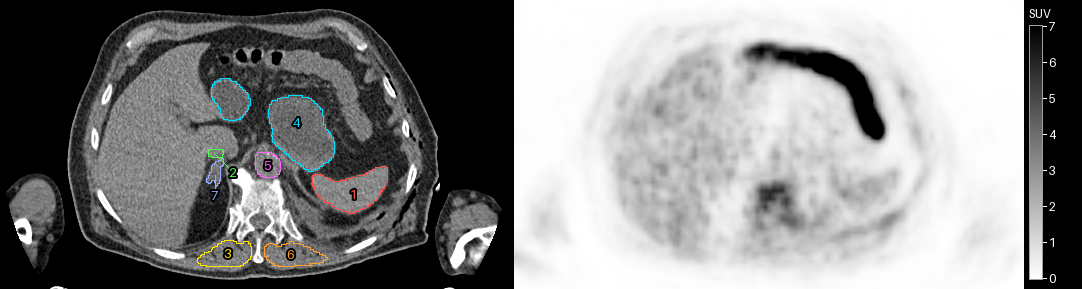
18F-FDG PET/CT, transverse slice; CT on the left, PET in inverted gray scale on the right.
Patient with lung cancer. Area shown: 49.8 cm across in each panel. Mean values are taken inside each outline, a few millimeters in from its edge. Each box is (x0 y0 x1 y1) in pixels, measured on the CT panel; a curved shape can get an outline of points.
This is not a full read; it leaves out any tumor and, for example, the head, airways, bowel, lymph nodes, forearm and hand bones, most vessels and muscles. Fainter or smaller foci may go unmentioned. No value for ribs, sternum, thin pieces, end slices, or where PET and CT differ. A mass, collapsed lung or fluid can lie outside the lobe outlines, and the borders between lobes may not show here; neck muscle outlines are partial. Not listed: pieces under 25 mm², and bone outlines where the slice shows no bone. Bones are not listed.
The slice passes through the abdomen.
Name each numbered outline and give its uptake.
1: spleen, SUVmean about 2.0
2: inferior vena cava
3: right deep back muscles, SUVmean about 1.2
4: stomach, SUVmean about 1.0
5: aorta, SUVmean about 1.6
6: left deep back muscles, SUVmean about 1.2
7: right adrenal gland
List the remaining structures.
Liver: (98 43 237 248); SUVmean about 1.9
Portal and splenic vein: (177 110 188 125)
There is increased uptake outside the named organs at (231 44 370 140) (peak over SUV 7, where the scale ends).